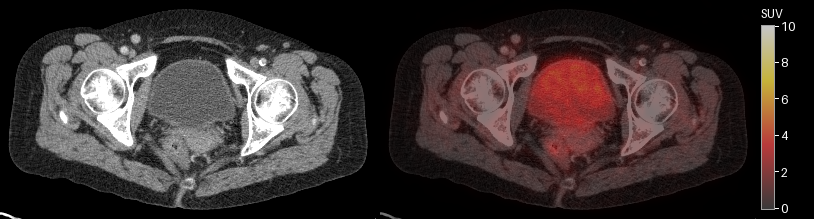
18F-FDG PET/CT, transverse slice; CT on the left, PET fused with CT on the right.
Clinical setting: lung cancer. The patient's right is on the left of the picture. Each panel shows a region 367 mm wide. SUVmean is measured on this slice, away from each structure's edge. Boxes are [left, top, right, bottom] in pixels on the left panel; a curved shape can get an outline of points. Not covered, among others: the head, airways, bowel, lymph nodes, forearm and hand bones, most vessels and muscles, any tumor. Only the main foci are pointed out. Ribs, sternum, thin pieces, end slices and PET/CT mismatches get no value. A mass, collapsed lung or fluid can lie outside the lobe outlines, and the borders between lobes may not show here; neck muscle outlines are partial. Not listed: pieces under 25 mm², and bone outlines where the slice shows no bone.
The slice passes through the pelvis.
Urinary bladder [150, 59, 233, 126]: peak SUV 4.5 in this picture. Left femoral artery: [259, 58, 266, 65]. Right femoral artery at [121, 46, 127, 53]. Left femoral vein at [250, 58, 258, 67]. The right femoral vein is at [128, 49, 135, 56]. Left gluteus maximus, outline 322,135 329,135 331,147 318,164 217,193 202,191 202,185 212,175 240,168, SUVmean 0.6. The right gluteus maximus is at outline 47,120 94,140 113,154 155,169 163,177 163,187 160,190 145,187 106,168 48,150 41,139 42,126, SUVmean 0.5. Right gluteus medius, [44, 75, 64, 120], SUVmean 0.9. The right gluteus minimus is at [62, 98, 72, 113]. Left iliopsoas [272, 54, 301, 74]: SUVmean 0.8. The right iliopsoas is at [87, 41, 117, 62], SUVmean 0.6. Left hip bone around the acetabulum outline 227,58 263,75 264,84 252,92 252,104 255,101 259,114 281,125 281,130 258,150 243,156 241,152 248,139 247,91 233,82 228,74: SUVmean 0.9. Right hip bone around the acetabulum outline 152,55 157,57 154,70 141,77 132,88 134,100 129,115 132,144 125,145 111,134 98,115 118,106 121,108 127,100 127,83 118,76 116,68: SUVmean 1.1. The coccyx or lowest sacrum is at [185, 178, 192, 184]. The left femur is at [255, 78, 298, 123] and [311, 116, 316, 126], SUVmean 0.6. Right femur, [79, 68, 124, 114] and [60, 110, 68, 121], SUVmean 0.8.
On PET there is increased uptake at [170, 71, 180, 80], [192, 79, 205, 91] and [214, 85, 220, 91], in or next to the urinary bladder (highest among them: peak SUV 4.5 in this picture).